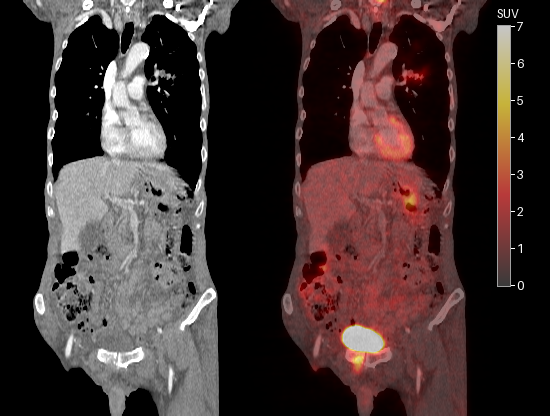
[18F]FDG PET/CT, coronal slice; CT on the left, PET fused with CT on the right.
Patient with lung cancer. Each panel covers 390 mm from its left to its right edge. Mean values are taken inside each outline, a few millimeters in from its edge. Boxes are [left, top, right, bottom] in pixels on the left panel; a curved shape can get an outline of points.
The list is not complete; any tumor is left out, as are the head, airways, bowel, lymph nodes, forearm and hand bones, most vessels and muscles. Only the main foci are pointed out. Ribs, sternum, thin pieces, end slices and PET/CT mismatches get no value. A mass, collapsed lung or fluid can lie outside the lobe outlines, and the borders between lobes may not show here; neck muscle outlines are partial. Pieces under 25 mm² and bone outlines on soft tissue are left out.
The plane lies in the middle of the trunk.
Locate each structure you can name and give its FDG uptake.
On this slice:
Bladder: [120, 343, 132, 349]
Gallbladder: [78, 219, 98, 250]; mean SUV 1.1
Liver: [55, 157, 164, 252]; mean SUV 1.4
Lower lobe of the left lung: [166, 124, 201, 185]; mean SUV 0.2
Lower lobe of the right lung: outline 94,146 99,146 100,150 96,155 81,156 75,160 59,164 53,173 53,154 60,154 68,148 93,148; mean SUV 0.2
Middle lobe of the right lung: [51, 99, 102, 153]; mean SUV 0.3
Upper lobe of the left lung: [146, 19, 200, 145] and [146, 60, 153, 63]; mean SUV 0.3
Upper lobe of the right lung: [55, 19, 118, 100]; mean SUV 0.3
Pancreas: [109, 206, 130, 231] and [144, 204, 148, 211]; mean SUV 1.3
Stomach with its contents: [146, 171, 171, 203]; mean SUV 2.5; in or next to it: SUV up to 4.4 here
Left lobe of the thyroid: [135, 17, 138, 23]
Heart muscle: outline 146,120 157,122 165,133 166,149 163,155 157,158 142,158 141,156 133,155 127,149 129,139 141,154 155,154 160,149 160,133 155,126 146,123; mean SUV 2.2
Right atrium: [99, 105, 126, 151]; mean SUV 1.2
Left ventricle: [130, 120, 159, 153]; mean SUV 2.2
Right ventricle: [117, 146, 124, 151]
Aorta: [113, 82, 138, 125] and [123, 43, 148, 76]; mean SUV 1.2
Left external iliac artery: [157, 326, 161, 333]
Right external iliac or femoral artery: [64, 332, 72, 357]
Left external iliac or femoral vein: [153, 332, 165, 368]
Right external iliac or femoral vein: [74, 341, 77, 353]
Portal or splenic vein: [105, 195, 128, 205] and [139, 201, 143, 205]
Pulmonary artery: [125, 75, 143, 98]; mean SUV 1.2
Left gluteus medius: [204, 317, 212, 336]
Left gluteus minimus: [194, 309, 208, 333]; mean SUV 0.6
Left iliopsoas muscle: [162, 302, 195, 370]; mean SUV 0.6
Right iliopsoas muscle: [45, 315, 59, 342]
Left iliac bone: outline 209,287 214,290 214,297 204,304 195,318 190,323 186,323 183,331 180,331 181,322 187,318 202,294; mean SUV 0.7
Left pubis: [117, 347, 143, 368]; mean SUV 1.5
Right pubis: [97, 349, 115, 364]
Right iliac bone: [34, 292, 44, 314]; mean SUV 0.5
Left clavicle: [163, 0, 171, 8]
Right clavicle: [83, 0, 91, 10]; mean SUV 0.7
Vertebra: [120, 0, 135, 5]
Right ribs: [76, 17, 87, 25] and [62, 39, 66, 48] and [55, 56, 61, 68] and [50, 86, 55, 96] and [52, 111, 56, 119] and [48, 127, 53, 138] and [48, 154, 52, 166] and [46, 182, 50, 194] and [48, 206, 51, 214]
Left ribs: [166, 13, 175, 21] and [188, 34, 193, 38] and [196, 52, 201, 61] and [199, 69, 204, 80] and [200, 84, 204, 96] and [200, 118, 204, 130] and [201, 146, 206, 160] and [195, 180, 200, 190] and [196, 201, 203, 214]
On PET there is increased uptake at [94, 326, 135, 353], in or next to the bladder (peak above the display maximum of SUV 7).
There is a focus of increased uptake over the right body of the pubic bone (SUV up to 5.6 here), at [105, 356, 114, 364]. Focal uptake in the lower neck, near the midline, next to the spine, at [135, 0, 138, 3]: SUV up to 3.8 here. A focus of increased uptake lies in the chest, left of the midline, at [169, 75, 173, 78]; SUV up to 2.7 here. Uptake next to a vertebra can come from degenerative change or muscle, though infection, inflammation or a tumor can look alike.
Further areas of uptake in the abdomen or pelvis: [106, 324, 109, 325]; SUV up to 5.9 here.